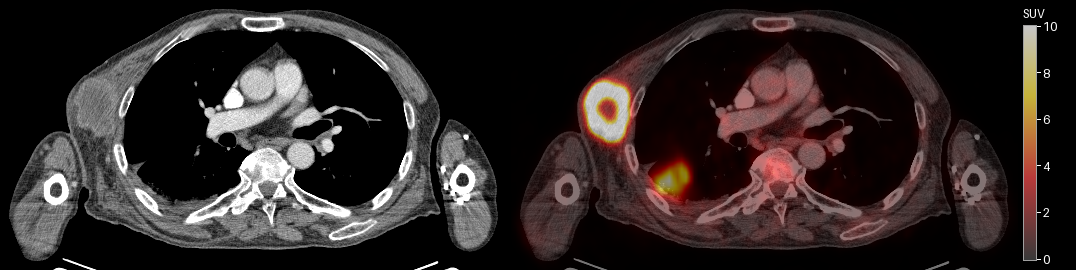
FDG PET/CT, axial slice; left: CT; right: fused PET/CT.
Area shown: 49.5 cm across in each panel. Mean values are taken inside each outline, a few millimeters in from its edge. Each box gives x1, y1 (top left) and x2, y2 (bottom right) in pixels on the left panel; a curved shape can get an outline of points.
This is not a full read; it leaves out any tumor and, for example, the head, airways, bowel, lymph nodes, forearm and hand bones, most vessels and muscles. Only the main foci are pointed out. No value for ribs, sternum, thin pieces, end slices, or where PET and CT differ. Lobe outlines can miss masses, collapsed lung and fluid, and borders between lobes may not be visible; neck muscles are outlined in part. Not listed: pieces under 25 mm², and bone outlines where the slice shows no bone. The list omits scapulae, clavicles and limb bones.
Chest.
On this slice:
- Left lower lobe: x1=295 y1=146 x2=397 y2=205; SUVmean 0.4
- Right lower lobe: x1=130 y1=133 x2=248 y2=210; SUVmean 0.6 outside the focus
- Left upper lobe: x1=273 y1=32 x2=406 y2=166; SUVmean 0.2
- Right upper lobe: x1=124 y1=30 x2=274 y2=160; SUVmean 0.3
- Aorta: x1=241 y1=69 x2=272 y2=99 and x1=287 y1=141 x2=314 y2=169; SUVmean 1.3
- Pulmonary artery: x1=209 y1=110 x2=260 y2=136 and x1=272 y1=61 x2=301 y2=97 and x1=324 y1=140 x2=334 y2=151; SUVmean 1.2
- Left deep back muscles: x1=276 y1=206 x2=314 y2=229; SUVmean 0.6
- Right deep back muscles: x1=222 y1=207 x2=265 y2=233; SUVmean 0.7
- Sternum: x1=241 y1=17 x2=281 y2=31
- Vertebrae (parts of two levels): x1=242 y1=147 x2=288 y2=174 and x1=232 y1=183 x2=261 y2=214 and x1=273 y1=184 x2=286 y2=197 and x1=292 y1=201 x2=301 y2=209 and x1=264 y1=204 x2=274 y2=222
- Right ribs: x1=156 y1=33 x2=186 y2=59 and x1=119 y1=87 x2=134 y2=114 and x1=115 y1=144 x2=126 y2=172 and outline 240,171 248,177 250,184 235,203 223,214 186,222 190,213 209,206 233,190 241,182 and x1=135 y1=189 x2=158 y2=214
- Left ribs: x1=349 y1=40 x2=386 y2=68 and x1=404 y1=101 x2=414 y2=126 and x1=399 y1=150 x2=411 y2=177 and outline 293,170 292,177 297,186 349,210 348,216 313,211 301,202 285,185 285,178 and x1=373 y1=187 x2=391 y2=208
Increased uptake in the chest, right of the midline, next to a right rib covers x1=70 y1=77 x2=121 y2=146 (peak above SUV 10, the top of the scale). Focal uptake at the edge of the right lower lobe, at x1=138 y1=158 x2=181 y2=203: peak SUV 9.7 in this picture.